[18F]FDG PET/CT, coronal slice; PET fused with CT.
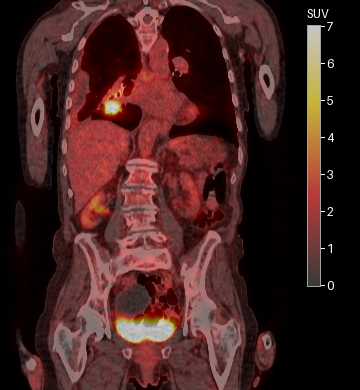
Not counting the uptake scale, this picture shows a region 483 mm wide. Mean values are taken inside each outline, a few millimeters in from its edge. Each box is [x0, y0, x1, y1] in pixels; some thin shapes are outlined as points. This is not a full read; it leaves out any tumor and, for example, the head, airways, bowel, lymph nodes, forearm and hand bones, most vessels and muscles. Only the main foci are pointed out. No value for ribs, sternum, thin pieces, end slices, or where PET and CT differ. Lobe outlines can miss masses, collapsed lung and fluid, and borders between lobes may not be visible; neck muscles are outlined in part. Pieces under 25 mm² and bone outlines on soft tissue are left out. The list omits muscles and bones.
The plane lies in the middle of the trunk.
Left adrenal gland at [162, 150, 166, 158]. Right adrenal gland: [121, 148, 127, 160]. The urinary bladder is at [117, 322, 167, 340], peak above SUV 7, the top of the scale. Left kidney, [178, 172, 199, 216], SUVmean 1.9, similar to the liver. The right kidney is at [80, 191, 103, 228], SUVmean 2.8, above the liver. The liver is at [66, 122, 128, 211], SUVmean 2.0. Left lower lobe [170, 77, 237, 145] and [168, 54, 173, 59] and [170, 62, 172, 70]: SUVmean 0.4, well below the liver. Right lower lobe, outline 138,56 140,66 136,76 129,79 132,82 132,87 128,95 123,95 123,90 126,87 123,79 126,75 118,76 101,96 95,109 99,111 101,103 103,105 103,113 112,116 122,110 121,105 125,107 127,103 130,103 140,111 136,125 133,128 124,128 110,119 92,119 89,113 87,117 78,121 77,112 84,106 85,97 90,93 89,82 92,88 100,88 104,85 104,77 109,71 120,67 130,67, SUVmean 1.1, below the liver. The left upper lobe is at [161, 7, 235, 126], SUVmean 0.5, well below the liver. Right upper lobe [81, 15, 138, 87]: SUVmean 0.6, well below the liver. The pancreas is at [181, 156, 202, 170], SUVmean 1.7, similar to the liver. The stomach is at [168, 135, 226, 162], SUVmean 1.6, below the liver. The myocardium is at [182, 103, 199, 119]. Left atrium [135, 86, 177, 113]: SUVmean 1.8, similar to the liver. Aorta [149, 37, 169, 78] and [137, 122, 160, 153]: SUVmean 1.9, similar to the liver. The left iliac vein is at [164, 272, 169, 276] and [175, 276, 179, 280]. Portal and splenic vein: [179, 159, 183, 162]. Pulmonary artery, [173, 58, 186, 70], SUVmean 1.9, similar to the liver.
Increased uptake in or close to the right kidney lies at [97, 208, 102, 211]; peak SUV 4.7 in this picture.
Focal uptake in the chest, right of the midline, next to the right lower lobe, at [99, 88, 123, 115]: peak above SUV 7, the top of the scale. A focus of increased uptake lies in the chest, near the midline, at [142, 71, 147, 78]; peak SUV 3.3 in this picture.